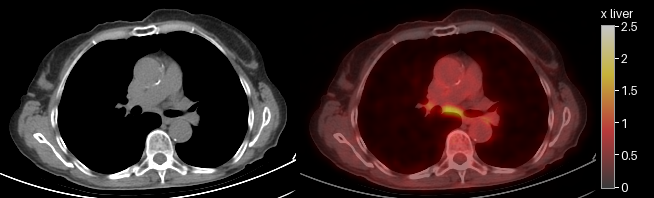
18F-FDG PET/CT, transverse slice; left: CT; right: fused PET/CT.
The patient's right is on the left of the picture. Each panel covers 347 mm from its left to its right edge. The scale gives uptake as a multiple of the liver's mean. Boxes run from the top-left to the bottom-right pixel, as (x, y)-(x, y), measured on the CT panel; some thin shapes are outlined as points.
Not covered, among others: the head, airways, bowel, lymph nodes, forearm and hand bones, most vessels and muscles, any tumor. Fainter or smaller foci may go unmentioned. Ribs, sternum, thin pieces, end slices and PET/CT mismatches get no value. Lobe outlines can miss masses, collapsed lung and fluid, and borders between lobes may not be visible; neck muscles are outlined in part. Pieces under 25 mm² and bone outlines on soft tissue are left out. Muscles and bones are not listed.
Chest.
The left lower lobe is at (176, 126)-(242, 167), mean uptake 0.2 times the liver's. The right lower lobe is at (84, 115)-(160, 173), mean uptake 0.3 times the liver's. The left upper lobe is at (153, 31)-(247, 137), mean uptake 0.2 times the liver's. Right upper lobe, (57, 36)-(157, 163), mean uptake 0.2 times the liver's. The aorta is at (134, 57)-(161, 86) and (169, 118)-(191, 143), mean uptake 0.7 times the liver's. Pulmonary artery (138, 64)-(181, 106) and (188, 114)-(197, 122) and (128, 102)-(135, 106): mean uptake 0.7 times the liver's.
Focal uptake in the chest, near the midline, next to the right lower lobe and the pulmonary artery, at (144, 108)-(161, 115): peak uptake 1.8 times the liver's mean.